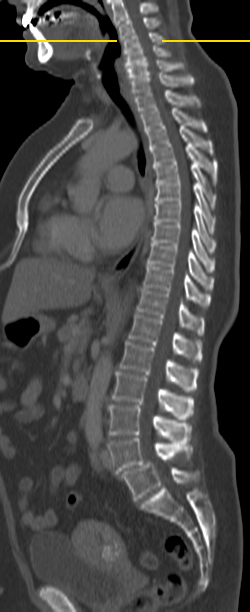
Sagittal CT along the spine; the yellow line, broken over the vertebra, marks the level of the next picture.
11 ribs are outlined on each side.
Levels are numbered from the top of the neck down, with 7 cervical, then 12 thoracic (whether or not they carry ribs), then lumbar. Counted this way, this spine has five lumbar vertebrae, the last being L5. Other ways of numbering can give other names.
The line runs through the body of C4.
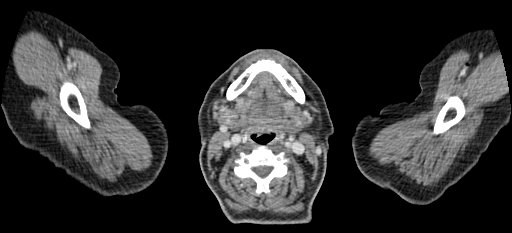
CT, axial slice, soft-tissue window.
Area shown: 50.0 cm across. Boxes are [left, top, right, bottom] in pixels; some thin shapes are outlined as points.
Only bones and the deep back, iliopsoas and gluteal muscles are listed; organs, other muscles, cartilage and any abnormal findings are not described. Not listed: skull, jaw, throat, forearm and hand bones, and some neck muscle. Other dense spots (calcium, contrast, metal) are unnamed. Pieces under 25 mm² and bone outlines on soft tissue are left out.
C4 vertebra: [235, 150, 286, 192]. The left humerus is at [433, 96, 464, 133]. The right humerus is at [60, 83, 89, 128].